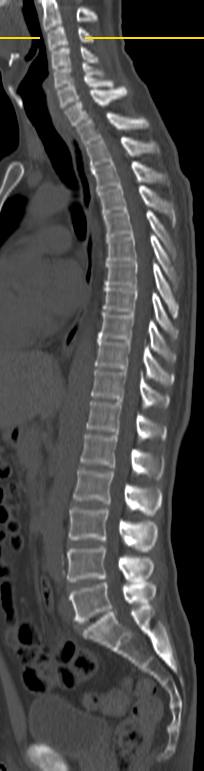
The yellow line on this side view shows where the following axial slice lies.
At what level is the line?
The slice is at C3.
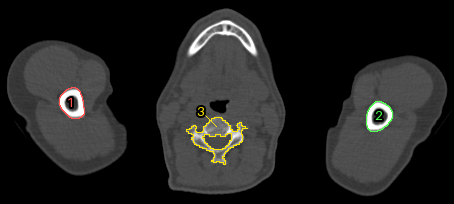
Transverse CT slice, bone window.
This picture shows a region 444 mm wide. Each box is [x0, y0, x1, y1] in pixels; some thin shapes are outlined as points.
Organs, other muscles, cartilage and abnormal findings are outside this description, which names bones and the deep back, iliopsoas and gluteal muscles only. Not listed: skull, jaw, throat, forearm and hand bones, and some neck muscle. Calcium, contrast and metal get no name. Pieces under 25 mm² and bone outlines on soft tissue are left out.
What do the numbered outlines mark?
1: right humerus
2: left humerus
3: C3 vertebra